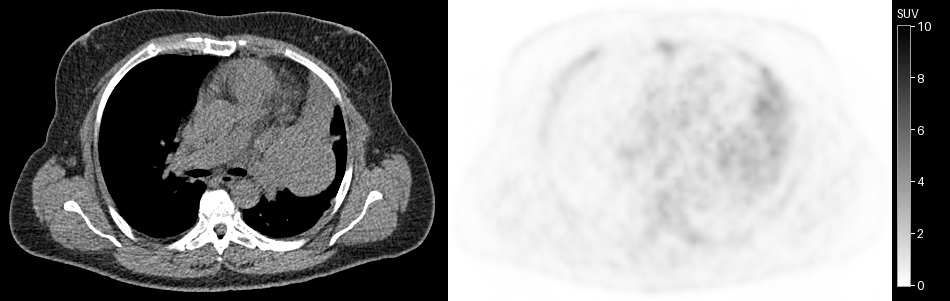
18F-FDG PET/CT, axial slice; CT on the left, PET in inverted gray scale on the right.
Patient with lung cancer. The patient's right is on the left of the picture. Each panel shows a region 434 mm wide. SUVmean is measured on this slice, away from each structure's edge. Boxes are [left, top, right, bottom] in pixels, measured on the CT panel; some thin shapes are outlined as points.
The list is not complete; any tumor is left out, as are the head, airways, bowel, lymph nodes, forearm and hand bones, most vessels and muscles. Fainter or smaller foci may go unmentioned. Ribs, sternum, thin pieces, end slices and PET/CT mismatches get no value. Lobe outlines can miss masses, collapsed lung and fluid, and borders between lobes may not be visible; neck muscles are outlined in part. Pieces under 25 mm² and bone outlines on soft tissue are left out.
The slice passes through the chest.
Structures:
Left lower lobe: [244, 197, 321, 237]; SUVmean 0.7
Right lower lobe: [128, 181, 204, 237]; SUVmean 0.6
Right middle lobe: [130, 55, 184, 110]
Left upper lobe: outline 343,137 346,147 344,170 337,190 327,200 328,206 320,211 295,211 280,205 278,192 290,193 296,198 326,192 337,172 333,147 335,144 340,146 and [331, 108, 344, 133]
Right upper lobe: [99, 57, 215, 221]; SUVmean 0.5
Right ventricle: [211, 60, 275, 103]; SUVmean 1.2
Aorta: [195, 100, 234, 131] and [232, 180, 260, 208]; SUVmean 1.5
Pulmonary artery: [182, 131, 244, 167] and [250, 158, 274, 184] and [242, 105, 261, 124]; SUVmean 1.3
Left deep back muscles: [225, 245, 263, 265]; SUVmean 0.8
Right deep back muscles: [178, 245, 215, 268]; SUVmean 0.8
Left scapula: outline 372,191 377,191 381,197 369,203 361,218 331,243 335,234 346,228 360,215 367,197
Right scapula: outline 68,201 73,201 78,205 95,229 113,237 120,245 95,232 78,212 65,209 64,204
Sternum: [201, 38, 236, 55]
Vertebrae (parts of two levels): [201, 191, 232, 213] and outline 222,218 231,218 234,230 248,237 254,243 254,247 247,247 232,239 224,241 229,226 222,221 and outline 212,220 218,220 212,225 212,231 217,239 204,242 198,247 187,247 189,243 200,237 209,228 209,223 and [215, 242, 228, 253]
Right ribs: outline 152,45 157,53 133,65 118,80 107,95 100,122 96,124 99,105 108,83 128,61 139,52 148,51 and [112, 211, 134, 239] and outline 200,216 205,220 205,228 188,241 183,248 173,248 173,244 187,235 197,225
Left ribs: outline 287,51 305,58 325,72 334,83 340,99 314,70 293,59 285,53 and [332, 169, 351, 213] and outline 237,213 250,229 273,242 301,244 283,250 263,249 235,226
Focal uptake in the chest, left of the midline, next to the left upper lobe, at [307, 97, 331, 117]: peak SUV 3.8 in this picture. There is a focus of increased uptake in the chest, left of the midline, next to a left rib (peak SUV 3.1 in this picture), at [321, 85, 330, 97].